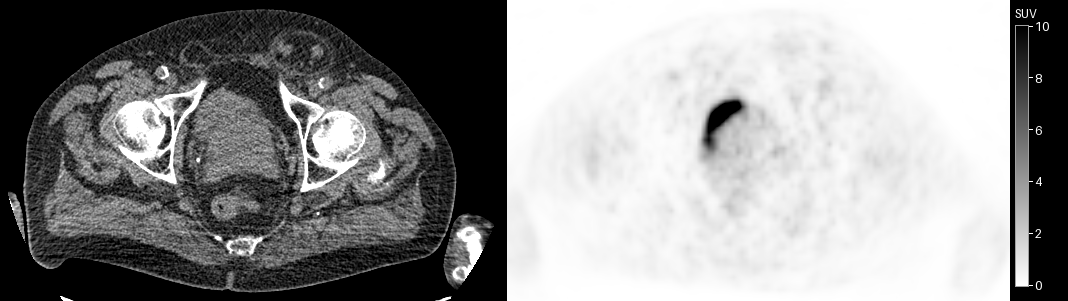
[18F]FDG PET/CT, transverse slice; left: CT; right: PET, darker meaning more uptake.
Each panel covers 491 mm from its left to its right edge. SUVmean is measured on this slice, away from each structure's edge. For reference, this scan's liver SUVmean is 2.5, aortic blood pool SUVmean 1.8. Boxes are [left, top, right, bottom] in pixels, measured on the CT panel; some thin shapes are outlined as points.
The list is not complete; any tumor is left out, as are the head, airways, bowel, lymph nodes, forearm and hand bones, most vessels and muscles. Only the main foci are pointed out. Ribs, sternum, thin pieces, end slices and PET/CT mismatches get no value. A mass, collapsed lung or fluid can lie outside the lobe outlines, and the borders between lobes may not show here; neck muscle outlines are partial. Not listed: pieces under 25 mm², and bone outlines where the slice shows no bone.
The slice passes through the pelvis.
| Structure | Location | Uptake |
|---|---|---|
| urinary bladder | [195, 88, 271, 161] | peak over SUV 10, where the scale ends |
| left femoral artery | [320, 77, 333, 88] | - |
| right femoral artery | [155, 66, 168, 79] | - |
| left femoral vein | [308, 81, 320, 96] | - |
| right femoral vein | [166, 74, 177, 87] | - |
| left gluteus maximus | [260, 192, 419, 264] | SUVmean about 0.5 |
| right gluteus maximus | [52, 183, 213, 262] | SUVmean about 0.4 |
| right gluteus medius | [66, 132, 102, 179] | SUVmean about 1.2 |
| right gluteus minimus | [94, 145, 116, 162] | - |
| left iliopsoas | [331, 86, 373, 110] | SUVmean about 0.7 |
| right iliopsoas | [118, 71, 153, 93] | SUVmean about 0.4 |
| left ilium, acetabulum and superior pubic ramus | outline 279,82 295,96 324,108 323,115 309,128 309,136 315,137 317,146 333,159 355,162 323,186 306,192 301,190 305,172 301,137 298,125 282,103 | SUVmean about 0.7 |
| right ilium, acetabulum and superior pubic ramus | outline 201,81 206,81 206,84 200,98 183,117 175,134 172,150 174,184 150,175 124,155 124,148 143,150 151,147 163,125 169,124 169,119 163,113 156,113 150,104 166,94 192,90 | SUVmean about 0.5 |
| coccyx or lowest sacrum | [226, 237, 260, 255] | SUVmean about 0.6 |
| left femur | [313, 110, 365, 164] and [364, 159, 385, 182] | SUVmean about 0.6 |
| right femur | [114, 100, 165, 152] | SUVmean about 0.3 |
Increased uptake in or close to the urinary bladder lies at [195, 98, 239, 154]; peak over SUV 10, where the scale ends.